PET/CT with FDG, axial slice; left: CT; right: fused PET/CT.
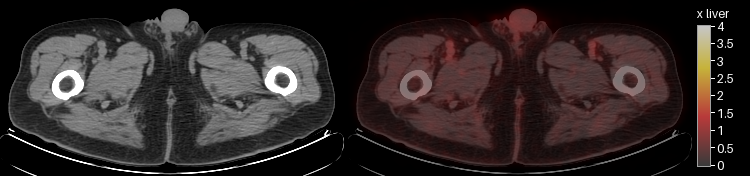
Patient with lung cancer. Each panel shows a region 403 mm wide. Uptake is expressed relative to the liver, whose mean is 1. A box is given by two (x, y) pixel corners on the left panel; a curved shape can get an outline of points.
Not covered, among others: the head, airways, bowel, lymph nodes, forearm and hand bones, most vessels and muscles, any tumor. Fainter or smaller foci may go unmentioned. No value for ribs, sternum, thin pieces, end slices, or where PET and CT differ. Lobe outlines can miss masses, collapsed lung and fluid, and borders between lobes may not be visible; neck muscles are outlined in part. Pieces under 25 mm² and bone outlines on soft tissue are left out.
Upper thighs.
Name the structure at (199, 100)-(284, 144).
Left gluteus maximus, mean uptake 0.3 times the liver's.
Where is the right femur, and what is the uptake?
At (52, 70)-(83, 99); mean uptake 0.3 times the liver's.
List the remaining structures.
Left femur: (265, 66)-(297, 95); mean uptake 0.2 times the liver's
Right gluteus maximus: (60, 105)-(140, 144); mean uptake 0.3 times the liver's